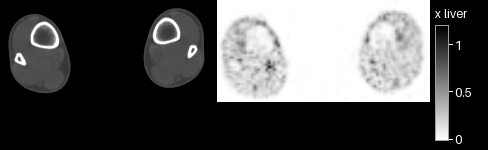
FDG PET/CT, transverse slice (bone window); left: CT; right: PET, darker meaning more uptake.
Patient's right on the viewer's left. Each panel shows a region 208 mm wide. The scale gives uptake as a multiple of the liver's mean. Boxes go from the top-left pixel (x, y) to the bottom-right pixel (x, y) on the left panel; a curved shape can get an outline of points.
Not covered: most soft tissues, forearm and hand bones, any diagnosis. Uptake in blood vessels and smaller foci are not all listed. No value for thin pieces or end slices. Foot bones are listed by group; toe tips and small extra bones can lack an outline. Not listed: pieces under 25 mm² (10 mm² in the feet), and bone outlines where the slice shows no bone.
The slice passes through the lower legs.
Anatomy and uptake:
Left fibula: (187, 44) to (196, 58)
Right fibula: (14, 52) to (26, 66)
Left tibia: (152, 17) to (180, 45); mean uptake 0.1 times the liver's
Right tibia: (30, 21) to (59, 50); mean uptake 0.1 times the liver's